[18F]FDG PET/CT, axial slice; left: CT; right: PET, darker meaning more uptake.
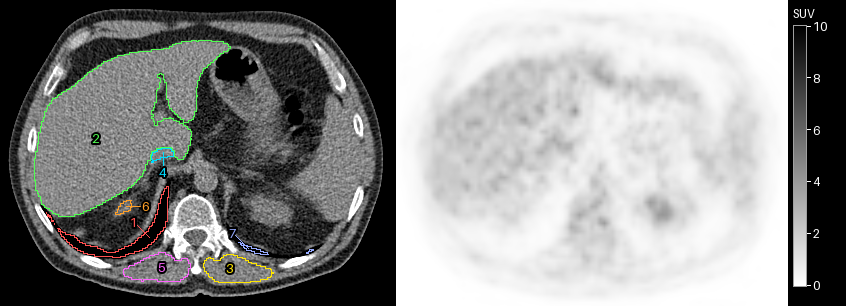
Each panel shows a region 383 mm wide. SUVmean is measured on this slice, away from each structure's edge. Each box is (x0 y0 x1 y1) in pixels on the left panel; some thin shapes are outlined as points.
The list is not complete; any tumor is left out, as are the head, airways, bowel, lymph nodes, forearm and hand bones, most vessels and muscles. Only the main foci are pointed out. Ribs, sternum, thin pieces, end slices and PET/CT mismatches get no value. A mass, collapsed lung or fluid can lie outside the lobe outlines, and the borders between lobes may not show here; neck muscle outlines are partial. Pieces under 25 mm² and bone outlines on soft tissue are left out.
Lower chest and upper abdomen.
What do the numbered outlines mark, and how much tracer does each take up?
1: lower lobe of the right lung
2: liver, mean SUV 2.0
3: left paraspinal muscles, mean SUV 0.9
4: IVC
5: right paraspinal muscles, mean SUV 1.0
6: right kidney
7: lower lobe of the left lung
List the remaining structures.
Left adrenal: (241 169 256 177)
Right adrenal: (138 163 153 188)
Left kidney: (249 195 290 225); mean SUV 3.0, above the liver
Spleen: (288 95 357 221); mean SUV 1.4, below the liver
Stomach with its contents: (211 46 280 156); mean SUV 1.2, below the liver
Aorta: (194 169 217 191); mean SUV 1.7, similar to the liver
Portal or splenic vein: (152 108 165 120)
Vertebrae (parts of two levels): (171 194 220 257) and (188 249 193 256) and (192 251 203 273); mean SUV 2.2
Right ribs: (44 66 62 94) and (27 129 36 151) and (35 206 53 231) and (164 230 171 242) and (83 257 110 267)
Left ribs: (335 75 345 90) and (354 115 362 136) and (348 188 362 221) and (219 230 236 250) and (280 255 313 267)